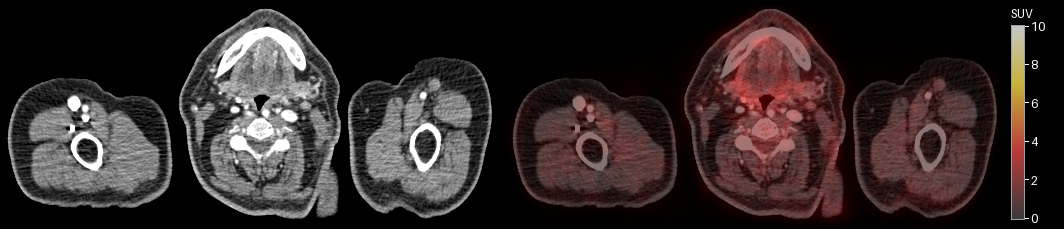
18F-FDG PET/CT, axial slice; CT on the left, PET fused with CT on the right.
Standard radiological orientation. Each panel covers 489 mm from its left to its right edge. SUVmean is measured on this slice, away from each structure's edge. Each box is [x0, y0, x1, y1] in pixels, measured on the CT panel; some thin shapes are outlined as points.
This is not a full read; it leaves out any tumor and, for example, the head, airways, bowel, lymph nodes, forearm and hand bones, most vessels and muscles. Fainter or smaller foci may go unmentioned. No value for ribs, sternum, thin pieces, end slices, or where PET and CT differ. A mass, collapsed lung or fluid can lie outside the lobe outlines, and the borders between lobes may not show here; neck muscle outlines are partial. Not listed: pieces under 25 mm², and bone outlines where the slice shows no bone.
Level of the middle cervical spine.
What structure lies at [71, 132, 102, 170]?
Right humerus, mean SUV 0.6.
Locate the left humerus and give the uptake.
At [410, 123, 439, 172]; mean SUV 0.6.
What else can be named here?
Cervical vertebrae (parts of two levels): [247, 119, 272, 138] and [230, 127, 238, 132] and [282, 127, 289, 131] and [230, 136, 243, 145] and outline 242,141 258,155 268,152 276,141 287,141 289,148 284,151 273,151 268,157 262,157 258,163 252,153 246,149 232,148 233,142; mean SUV 2.1